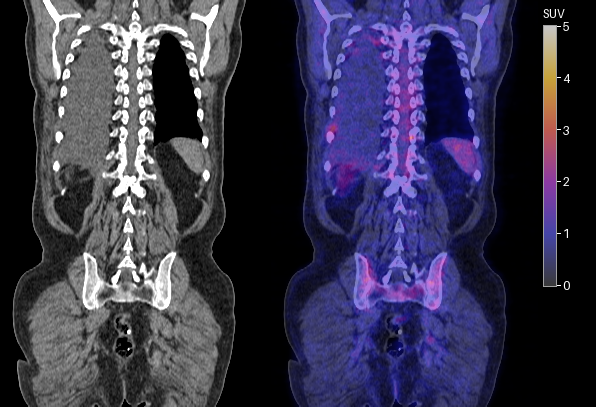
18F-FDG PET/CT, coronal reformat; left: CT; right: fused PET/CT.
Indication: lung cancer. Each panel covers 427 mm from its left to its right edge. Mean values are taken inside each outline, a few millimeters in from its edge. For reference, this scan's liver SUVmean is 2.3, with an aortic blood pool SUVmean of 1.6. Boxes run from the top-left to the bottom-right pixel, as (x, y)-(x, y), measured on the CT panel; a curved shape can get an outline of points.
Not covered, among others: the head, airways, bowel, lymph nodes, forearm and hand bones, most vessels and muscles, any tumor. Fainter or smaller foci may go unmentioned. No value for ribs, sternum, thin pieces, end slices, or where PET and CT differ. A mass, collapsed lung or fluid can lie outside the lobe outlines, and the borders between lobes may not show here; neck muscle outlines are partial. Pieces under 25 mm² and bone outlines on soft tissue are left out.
The plane lies in the back part of the trunk.
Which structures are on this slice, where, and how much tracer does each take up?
On this slice:
Left lower lobe: (153, 36)-(200, 143); SUVmean about 0.5, well below the liver
Spleen: (171, 139)-(202, 172); SUVmean about 1.7, below the liver
Left deep back muscles: (134, 186)-(168, 254) and (139, 0)-(157, 27); SUVmean about 0.8
Right deep back muscles: (87, 191)-(122, 271) and (111, 0)-(130, 27); SUVmean about 0.7
Left gluteus maximus: (155, 291)-(217, 404); SUVmean about 0.6
Right gluteus maximus: (32, 281)-(99, 406); SUVmean about 0.6
Left gluteus medius: (171, 259)-(189, 301); SUVmean about 0.8
Right gluteus medius: (68, 255)-(83, 290); SUVmean about 0.6
Left ilium: (155, 251)-(174, 308); SUVmean about 1.6
Right ilium: (82, 251)-(99, 308); SUVmean about 1.4
Sacrum: (95, 270)-(155, 308) and (133, 270)-(138, 280) and (144, 268)-(152, 277); SUVmean about 1.5
Left scapula: outline (214, 4) (217, 4) (217, 10) (208, 30) (209, 50) (201, 74) (199, 68) (200, 60) (205, 48) (207, 28) (203, 22) (192, 18) (192, 15) (194, 13) (207, 15); SUVmean about 1.0
Right scapula: outline (42, 0) (48, 0) (60, 15) (69, 15) (70, 13) (78, 15) (64, 18) (58, 23) (58, 31) (54, 41) (56, 61) (59, 64) (57, 78) (53, 67) (52, 48) (55, 24); SUVmean about 1.2
Vertebrae (parts of 17 levels): (133, 0)-(137, 7) and (131, 11)-(138, 20) and (130, 23)-(140, 33) and (114, 24)-(156, 44) and (117, 41)-(130, 53) and (136, 43)-(151, 53) and (121, 54)-(127, 63) and (137, 54)-(144, 63) and (122, 68)-(127, 80) and (136, 69)-(139, 74) and (137, 71)-(141, 78) and (137, 83)-(142, 93) and (123, 84)-(128, 93) and (123, 98)-(128, 106) and (139, 98)-(144, 108) and (121, 111)-(128, 123) and (139, 111)-(146, 125) and (119, 128)-(127, 142) and (138, 128)-(146, 145) and (114, 144)-(125, 170) and (134, 146)-(144, 172) and (102, 163)-(121, 177) and (139, 167)-(155, 179) and (119, 176)-(139, 196) and (112, 188)-(118, 196) and (141, 188)-(144, 196) and (122, 197)-(133, 213) and (124, 218)-(132, 232) and (124, 238)-(132, 252) and (119, 257)-(134, 267) and (140, 264)-(143, 271); SUVmean about 1.3
Right ribs: (100, 23)-(113, 33) and (78, 26)-(89, 35) and (110, 36)-(117, 44) and (71, 39)-(80, 48) and (112, 51)-(120, 57) and (65, 54)-(72, 65) and (114, 64)-(121, 74) and (63, 69)-(69, 80) and (116, 81)-(121, 93) and (61, 86)-(66, 97) and (115, 96)-(121, 104) and (59, 107)-(63, 117) and (113, 111)-(120, 119) and (111, 129)-(117, 134) and (56, 131)-(62, 142) and (106, 152)-(113, 158) and (53, 159)-(58, 170) and (62, 189)-(64, 194)
Left ribs: outline (157, 24) (176, 26) (184, 32) (185, 37) (177, 31) (172, 31) (171, 29) (159, 29) (158, 31) (155, 31) (155, 26) and (150, 39)-(158, 46) and (180, 41)-(191, 48) and (145, 53)-(153, 61) and (186, 53)-(195, 63) and (142, 66)-(150, 76) and (189, 68)-(196, 80) and (144, 79)-(151, 89) and (194, 88)-(199, 98) and (145, 94)-(151, 104) and (197, 109)-(202, 121) and (147, 111)-(152, 119) and (147, 131)-(152, 138) and (202, 137)-(207, 147) and (147, 156)-(152, 162) and (203, 169)-(207, 179)